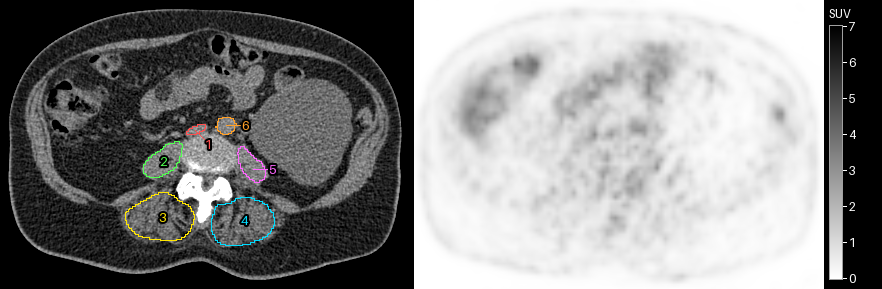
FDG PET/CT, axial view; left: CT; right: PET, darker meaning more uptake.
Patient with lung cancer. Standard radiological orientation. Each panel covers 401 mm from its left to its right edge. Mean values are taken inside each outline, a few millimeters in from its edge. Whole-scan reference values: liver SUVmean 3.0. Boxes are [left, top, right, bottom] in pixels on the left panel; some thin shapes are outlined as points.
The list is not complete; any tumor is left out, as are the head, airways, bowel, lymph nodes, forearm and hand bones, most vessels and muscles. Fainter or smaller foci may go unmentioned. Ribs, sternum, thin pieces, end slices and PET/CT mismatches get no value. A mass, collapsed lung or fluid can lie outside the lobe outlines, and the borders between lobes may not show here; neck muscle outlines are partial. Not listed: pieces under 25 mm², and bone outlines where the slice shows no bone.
Abdominal level.
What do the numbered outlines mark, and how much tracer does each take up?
1: inferior vena cava
2: right psoas, SUVmean 1.2
3: right deep back muscles, SUVmean 0.8
4: left deep back muscles, SUVmean 0.8
5: left psoas, SUVmean 1.2
6: aorta, SUVmean 2.5, below the liver
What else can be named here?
Vertebrae (parts of two levels): [177, 172, 201, 197] and [215, 177, 231, 199] and [182, 181, 224, 220]; SUVmean 1.6